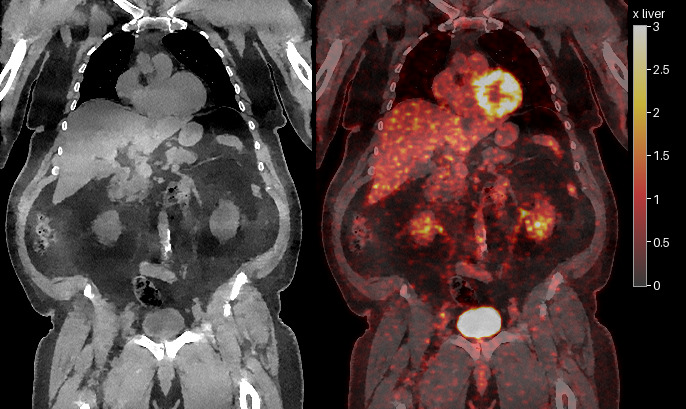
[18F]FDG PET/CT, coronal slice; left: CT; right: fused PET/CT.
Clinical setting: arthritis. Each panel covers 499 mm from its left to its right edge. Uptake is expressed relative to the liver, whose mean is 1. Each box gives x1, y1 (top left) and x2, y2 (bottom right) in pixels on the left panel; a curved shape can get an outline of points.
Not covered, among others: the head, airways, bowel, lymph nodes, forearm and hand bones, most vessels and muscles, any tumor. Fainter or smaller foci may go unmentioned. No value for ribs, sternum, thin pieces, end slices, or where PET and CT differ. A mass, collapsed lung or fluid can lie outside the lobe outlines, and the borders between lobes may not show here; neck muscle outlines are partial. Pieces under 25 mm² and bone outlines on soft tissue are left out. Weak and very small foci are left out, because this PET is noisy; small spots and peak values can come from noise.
The plane lies in the middle of the trunk.
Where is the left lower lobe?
At x1=224 y1=99 x2=238 y2=109.
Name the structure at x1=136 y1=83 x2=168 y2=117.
Right ventricle, mean uptake 0.9 times the liver's.
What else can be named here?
Right ribs: x1=122 y1=20 x2=134 y2=30 and x1=102 y1=33 x2=111 y2=39 and x1=87 y1=48 x2=95 y2=54 and x1=79 y1=64 x2=85 y2=72 and x1=74 y1=83 x2=79 y2=90 and x1=70 y1=101 x2=76 y2=109 and x1=62 y1=121 x2=65 y2=129 and x1=58 y1=146 x2=61 y2=153 and x1=51 y1=166 x2=57 y2=174
Pancreas: x1=126 y1=169 x2=148 y2=198 and x1=166 y1=146 x2=196 y2=163; mean uptake 0.7 times the liver's
Left gluteus medius: x1=243 y1=296 x2=265 y2=325; mean uptake 0.2 times the liver's
Right middle lobe: x1=76 y1=69 x2=120 y2=105; mean uptake 0.2 times the liver's
Main pulmonary artery: x1=153 y1=53 x2=170 y2=79; mean uptake 0.9 times the liver's
Right kidney: x1=91 y1=210 x2=120 y2=240; mean uptake 1.4 times the liver's
Right iliopsoas: x1=93 y1=295 x2=120 y2=367; mean uptake 0.2 times the liver's
Right upper lobe: x1=84 y1=31 x2=132 y2=72; mean uptake 0.2 times the liver's
Myocardium: x1=159 y1=70 x2=206 y2=114; over 3 x liver, where the scale ends
Sternum: x1=136 y1=15 x2=170 y2=30
Left pubic bone: x1=166 y1=331 x2=199 y2=357; mean uptake 0.4 times the liver's
Right femur: x1=79 y1=403 x2=89 y2=408
Left humerus: x1=286 y1=40 x2=311 y2=89; mean uptake 0.2 times the liver's
Urinary bladder: x1=143 y1=308 x2=183 y2=338; peak over 3 x liver, where the scale ends
Left iliopsoas: x1=202 y1=276 x2=238 y2=370; mean uptake 0.2 times the liver's
Left clavicle: x1=166 y1=5 x2=176 y2=15
Right pubic bone: x1=138 y1=335 x2=163 y2=359; mean uptake 0.4 times the liver's
Left iliac artery: x1=193 y1=296 x2=199 y2=303
Stomach: x1=179 y1=121 x2=202 y2=145; mean uptake 0.7 times the liver's
Gallbladder: x1=97 y1=165 x2=112 y2=177
Portal and splenic vein: x1=135 y1=156 x2=151 y2=177 and x1=171 y1=163 x2=179 y2=170 and x1=121 y1=139 x2=128 y2=147; mean uptake 0.8 times the liver's
Left ventricle: x1=169 y1=76 x2=201 y2=108; mean uptake 2.0 times the liver's
Left ilium: x1=230 y1=271 x2=245 y2=299 and x1=224 y1=304 x2=229 y2=314; mean uptake 0.4 times the liver's
Right ilium: x1=83 y1=284 x2=90 y2=297
Liver: x1=52 y1=99 x2=188 y2=203; mean uptake on this slice 1.0 times the whole liver's mean
Right atrium: x1=115 y1=68 x2=142 y2=104; mean uptake 0.9 times the liver's
Right humerus: x1=0 y1=38 x2=25 y2=98; mean uptake 0.2 times the liver's
Left ribs: x1=170 y1=18 x2=187 y2=30 and x1=200 y1=31 x2=208 y2=38 and x1=216 y1=49 x2=223 y2=55 and x1=226 y1=66 x2=231 y2=75 and x1=235 y1=84 x2=239 y2=93 and x1=238 y1=101 x2=243 y2=110 and x1=249 y1=120 x2=253 y2=129 and x1=255 y1=141 x2=259 y2=149 and x1=259 y1=163 x2=262 y2=169
Left external iliac or femoral vein: x1=192 y1=304 x2=201 y2=318; mean uptake 0.8 times the liver's
Left femur: x1=239 y1=378 x2=259 y2=408; mean uptake 0.3 times the liver's
Right clavicle: x1=113 y1=0 x2=143 y2=19; mean uptake 0.5 times the liver's
Aorta: x1=158 y1=211 x2=169 y2=248 and x1=136 y1=54 x2=151 y2=73; mean uptake 0.9 times the liver's
Right iliac artery: x1=122 y1=304 x2=131 y2=317
Left gluteus minimus: x1=235 y1=286 x2=246 y2=317
Left upper lobe: x1=163 y1=30 x2=234 y2=105; mean uptake 0.2 times the liver's
Right external iliac or femoral vein: x1=124 y1=311 x2=133 y2=329; mean uptake 1.0 times the liver's
Left kidney: x1=210 y1=200 x2=238 y2=238; mean uptake 1.5 times the liver's
Increased uptake in or close to the left kidney lies at x1=205 y1=210 x2=210 y2=217, x1=218 y1=221 x2=229 y2=227 and x1=221 y1=230 x2=225 y2=235; brightest of these: peak over 3 x liver, where the scale ends. On PET there is increased uptake at x1=104 y1=226 x2=112 y2=232 and x1=122 y1=228 x2=125 y2=232, in or next to the right kidney (highest among them: peak uptake 2.9 times the liver's mean).